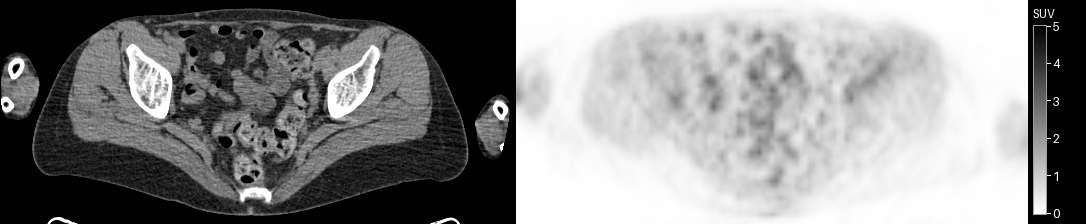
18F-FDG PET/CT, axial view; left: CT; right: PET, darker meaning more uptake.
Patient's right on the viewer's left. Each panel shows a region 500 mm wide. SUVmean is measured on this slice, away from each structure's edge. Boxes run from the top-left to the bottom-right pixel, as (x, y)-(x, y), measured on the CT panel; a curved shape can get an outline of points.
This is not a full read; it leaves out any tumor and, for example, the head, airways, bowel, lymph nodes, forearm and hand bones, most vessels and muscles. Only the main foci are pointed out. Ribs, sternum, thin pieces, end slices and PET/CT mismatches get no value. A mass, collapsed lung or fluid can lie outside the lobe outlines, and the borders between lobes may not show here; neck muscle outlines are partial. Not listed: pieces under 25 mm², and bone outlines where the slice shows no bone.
Pelvic level.
Structures:
Right external iliac artery: (164, 33)-(174, 43)
Left external iliac vein: (314, 48)-(325, 70)
Right external iliac vein: (174, 41)-(185, 52)
Left gluteus maximus: outline (417, 118) (424, 118) (424, 127) (416, 137) (352, 150) (310, 183) (296, 189) (286, 187) (295, 170) (314, 151) (343, 131) (385, 121); mean SUV 0.6
Right gluteus maximus: outline (74, 104) (97, 118) (156, 131) (180, 142) (228, 185) (230, 194) (227, 197) (218, 195) (176, 164) (146, 150) (83, 137) (72, 123); mean SUV 0.7
Left gluteus medius: (351, 45)-(427, 124); mean SUV 0.8
Right gluteus medius: (72, 45)-(117, 118); mean SUV 0.7
Left gluteus minimus: outline (391, 45) (396, 48) (393, 84) (374, 106) (358, 112) (377, 84) (383, 55); mean SUV 1.0
Right gluteus minimus: (101, 44)-(137, 107); mean SUV 1.0
Left iliopsoas muscle: (320, 28)-(382, 75); mean SUV 1.1
Right iliopsoas muscle: (124, 24)-(177, 69); mean SUV 1.0
Left iliac bone: (328, 45)-(379, 117); mean SUV 1.6
Right iliac bone and acetabulum: (126, 44)-(171, 117); mean SUV 1.4
Coccyx or lowest sacrum: (242, 187)-(269, 201)